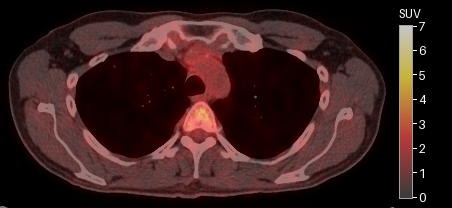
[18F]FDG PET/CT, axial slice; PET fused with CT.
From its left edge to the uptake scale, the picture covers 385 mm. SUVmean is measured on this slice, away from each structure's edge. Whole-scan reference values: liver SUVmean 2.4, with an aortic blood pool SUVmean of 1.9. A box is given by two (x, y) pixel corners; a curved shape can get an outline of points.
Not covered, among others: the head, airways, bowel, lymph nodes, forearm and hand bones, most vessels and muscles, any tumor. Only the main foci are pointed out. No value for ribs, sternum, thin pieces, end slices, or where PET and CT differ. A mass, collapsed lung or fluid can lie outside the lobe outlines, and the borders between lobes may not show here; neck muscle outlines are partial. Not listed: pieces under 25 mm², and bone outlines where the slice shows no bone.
Chest.
| Structure | Location | Uptake |
|---|---|---|
| left upper lobe | (212, 50)-(319, 156) | SUVmean 0.5, well below the liver |
| right upper lobe | (77, 53)-(188, 156) | SUVmean 0.5, well below the liver |
| aorta | (201, 62)-(228, 93) | - |
| left deep back muscles | (201, 150)-(233, 176) | SUVmean 0.8 |
| right deep back muscles | (160, 150)-(191, 176) | SUVmean 0.8 |
| left clavicle | (222, 42)-(229, 46) | - |
| right clavicle | (166, 39)-(175, 47) | - |
| left scapula | outline (343, 108) (350, 108) (351, 117) (338, 122) (330, 146) (305, 168) (307, 177) (277, 182) (275, 180) (281, 174) (299, 169) (326, 148) (335, 129) (337, 115) | SUVmean 1.0 |
| right scapula | outline (40, 103) (52, 104) (58, 136) (88, 171) (104, 180) (103, 184) (77, 175) (80, 170) (78, 163) (56, 137) (53, 117) (38, 109) | - |
| sternum | (169, 21)-(229, 42) | - |
| vertebrae (parts of two levels) | (183, 102)-(216, 132) and outline (181, 139) (191, 140) (195, 144) (214, 140) (213, 146) (207, 147) (200, 153) (196, 176) (194, 175) (194, 153) (181, 143) and (166, 148)-(176, 156) and (221, 151)-(228, 156) | SUVmean 3.0 |
| right ribs | (131, 31)-(156, 50) and (89, 54)-(106, 66) and (67, 74)-(77, 87) and (67, 96)-(76, 115) and outline (84, 131) (88, 131) (112, 156) (121, 161) (134, 163) (121, 164) (110, 160) (87, 141) and (151, 131)-(179, 158) | - |
| left ribs | (240, 28)-(262, 52) and (288, 50)-(305, 59) and (317, 67)-(327, 81) and (320, 91)-(328, 109) and outline (312, 124) (313, 124) (313, 127) (311, 128) (310, 135) (309, 135) (307, 137) (307, 139) (303, 142) (302, 146) (301, 146) (299, 149) (295, 150) (294, 152) (292, 152) (290, 155) (284, 156) (283, 158) (281, 158) (280, 160) (278, 160) (276, 163) (272, 163) (271, 164) (263, 164) (262, 163) (258, 163) (257, 161) (251, 161) (250, 160) (244, 161) (243, 160) (232, 158) (216, 135) (216, 132) (219, 127) (220, 128) (220, 134) (223, 138) (237, 151) (243, 154) (244, 156) (250, 157) (250, 160) (251, 161) (271, 162) (274, 161) (275, 159) (277, 159) (278, 157) (283, 156) (284, 154) (287, 154) (289, 152) (289, 150) (294, 146) (294, 144) (295, 142) (297, 141) (298, 137) (304, 132) (304, 130) (305, 130) (309, 125) | - |